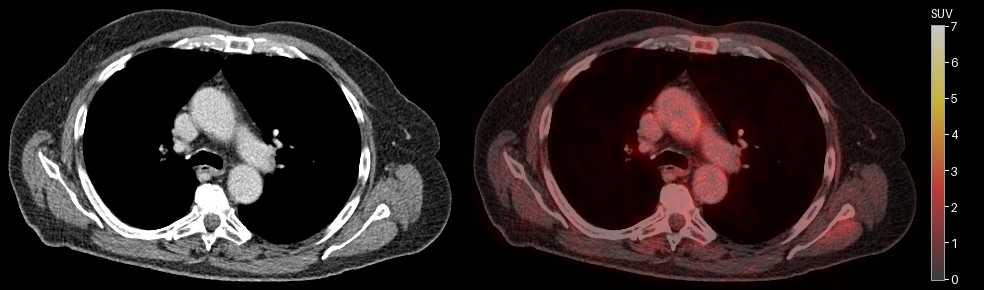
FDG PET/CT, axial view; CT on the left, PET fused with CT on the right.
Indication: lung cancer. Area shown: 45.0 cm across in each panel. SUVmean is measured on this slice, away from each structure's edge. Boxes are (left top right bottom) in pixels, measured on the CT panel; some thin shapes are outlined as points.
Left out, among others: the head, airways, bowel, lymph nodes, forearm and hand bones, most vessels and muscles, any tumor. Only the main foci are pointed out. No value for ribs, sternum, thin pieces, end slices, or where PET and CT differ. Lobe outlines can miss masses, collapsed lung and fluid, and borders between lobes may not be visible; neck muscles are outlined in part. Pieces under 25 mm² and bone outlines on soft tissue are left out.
The slice passes through the chest.
[{"structure": "lower lobe of the left lung", "location": "(239 178 350 243)", "uptake": "mean SUV 0.3"}, {"structure": "lower lobe of the right lung", "location": "(99 173 198 229)", "uptake": "mean SUV 0.3"}, {"structure": "upper lobe of the left lung", "location": "(223 56 359 189)", "uptake": "mean SUV 0.4"}, {"structure": "upper lobe of the right lung", "location": "(83 50 221 190)", "uptake": "mean SUV 0.3"}, {"structure": "aorta", "location": "(193 88 235 140) and (228 164 262 203)", "uptake": "mean SUV 1.6"}, {"structure": "pulmonary artery", "location": "(237 128 269 167)", "uptake": "mean SUV 1.5"}, {"structure": "left paraspinal muscles", "location": "(214 241 252 261)", "uptake": "mean SUV 0.8"}, {"structure": "right paraspinal muscles", "location": "(170 236 202 255)", "uptake": "mean SUV 1.2"}, {"structure": "left scapula", "location": "outline 381,204 387,207 389,211 387,216 372,220 354,238 332,250 323,258 327,249 344,243 358,232"}, {"structure": "right scapula", "location": "outline 40,154 57,166 62,180 73,192 78,203 87,212 94,214 102,226 80,210 65,186 47,173"}, {"structure": "sternum", "location": "(223 37 253 53)"}, {"structure": "vertebrae (parts of two levels)", "location": "(197 185 229 210) and (216 215 244 244) and (174 216 204 238) and (202 236 215 249)", "uptake": "mean SUV 1.1"}, {"structure": "right ribs", "location": "(99 54 130 80) and (74 107 85 138) and outline 80,170 84,171 101,203 126,227 159,230 186,217 194,208 197,213 170,238 126,237 114,229 91,203"}, {"structure": "left ribs", "location": "(300 53 307 58) and (342 85 363 121) and (359 148 369 181) and outline 357,198 358,201 346,221 329,237 317,243 327,234 328,227 342,210 and (228 210 251 240)"}]